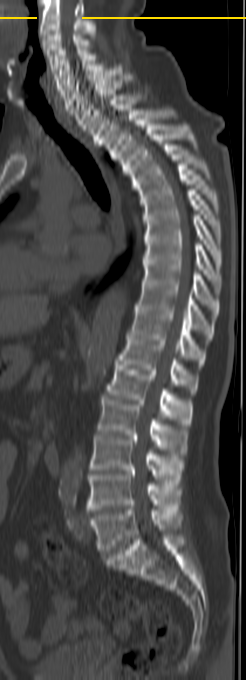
Sagittal CT along the spine; the yellow line, broken over the vertebra, marks the level of the next picture.
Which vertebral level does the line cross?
Level: C2.
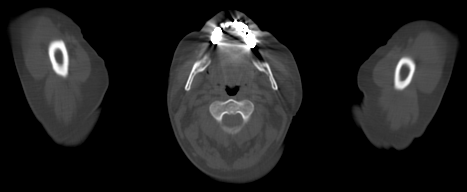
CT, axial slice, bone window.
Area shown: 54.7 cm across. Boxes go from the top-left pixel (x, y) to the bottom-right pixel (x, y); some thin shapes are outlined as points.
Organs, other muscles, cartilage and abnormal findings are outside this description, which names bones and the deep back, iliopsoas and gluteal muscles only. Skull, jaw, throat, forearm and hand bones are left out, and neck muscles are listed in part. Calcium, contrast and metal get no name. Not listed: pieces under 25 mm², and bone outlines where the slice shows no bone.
Structures:
- Part of C1: (234, 128) to (240, 132)
- C2 vertebra: (209, 99) to (253, 122)
- Left humerus: (394, 56) to (414, 90)
- Right humerus: (49, 39) to (68, 77)